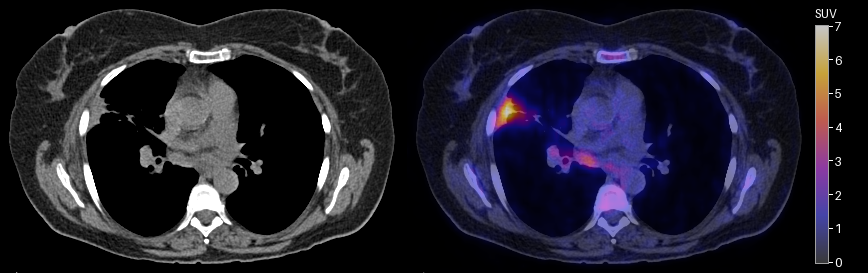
PET/CT with FDG, axial view; left: CT; right: fused PET/CT.
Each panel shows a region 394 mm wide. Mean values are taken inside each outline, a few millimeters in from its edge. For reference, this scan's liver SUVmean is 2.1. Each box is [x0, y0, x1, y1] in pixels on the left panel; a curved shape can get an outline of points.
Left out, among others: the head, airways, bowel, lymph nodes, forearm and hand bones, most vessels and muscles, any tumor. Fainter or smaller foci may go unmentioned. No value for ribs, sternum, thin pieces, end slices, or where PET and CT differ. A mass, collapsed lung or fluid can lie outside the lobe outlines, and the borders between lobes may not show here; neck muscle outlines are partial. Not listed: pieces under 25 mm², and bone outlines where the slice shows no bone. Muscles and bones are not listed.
The slice passes through the chest.
On this slice:
Left lower lobe: [227, 142, 323, 233]; SUVmean 0.3, well below the liver
Right lower lobe: [87, 128, 193, 235]; SUVmean 0.4, well below the liver
Right middle lobe: [102, 71, 172, 147]; SUVmean 0.8, well below the liver
Left upper lobe: [210, 56, 323, 158]; SUVmean 0.3, well below the liver
Right upper lobe: [127, 61, 184, 90]
Right atrium: [165, 96, 176, 116]
Aorta: [176, 96, 207, 126] and [213, 168, 238, 195]; SUVmean 1.3, below the liver
Main pulmonary artery: [207, 81, 233, 127]; SUVmean 1.2, below the liver
Pulmonary artery: [254, 165, 261, 172]
Focal uptake in the right lung field, in or next to the right lower lobe, at [88, 96, 118, 127]: peak above SUV 7, the top of the scale. There is a focus of increased uptake in the chest, right of the midline (peak SUV 3.9 in this picture), at [172, 154, 188, 166].